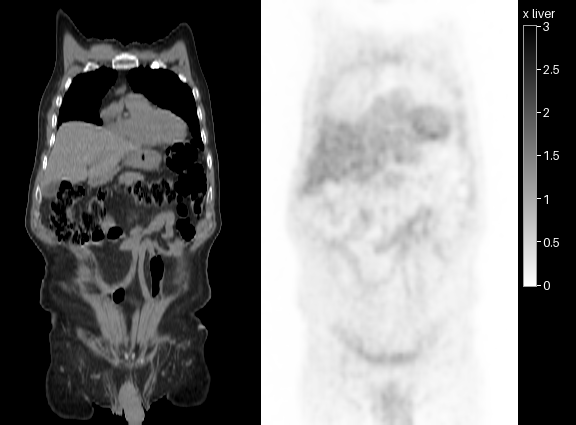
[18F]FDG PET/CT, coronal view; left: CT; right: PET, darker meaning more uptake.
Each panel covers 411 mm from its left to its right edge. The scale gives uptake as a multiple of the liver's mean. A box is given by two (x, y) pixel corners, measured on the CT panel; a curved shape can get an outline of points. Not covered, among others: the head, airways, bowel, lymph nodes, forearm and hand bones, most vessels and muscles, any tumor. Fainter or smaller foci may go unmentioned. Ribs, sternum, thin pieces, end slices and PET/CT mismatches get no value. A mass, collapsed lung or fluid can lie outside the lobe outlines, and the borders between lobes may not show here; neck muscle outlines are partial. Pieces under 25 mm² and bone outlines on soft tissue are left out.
The plane lies in the front part of the trunk.
Gallbladder, (42, 181)-(60, 196), mean uptake 0.9 times the liver's. The liver is at (42, 122)-(140, 186), mean uptake on this slice 1.0 times the whole liver's mean. Right middle lobe (59, 100)-(101, 124): mean uptake 0.4 times the liver's. Left upper lobe, outline (141, 66) (142, 69) (167, 69) (168, 72) (173, 72) (174, 75) (177, 75) (183, 84) (187, 84) (194, 97) (194, 105) (197, 109) (197, 121) (202, 146) (193, 143) (194, 137) (188, 122) (181, 115) (178, 115) (177, 111) (171, 111) (170, 108) (157, 105) (156, 102) (152, 102) (140, 90) (134, 90) (129, 80) (129, 72) (131, 69) (140, 69), mean uptake 0.2 times the liver's. The right upper lobe is at (64, 69)-(116, 99), mean uptake 0.3 times the liver's. Pancreas: (119, 172)-(142, 183). The stomach is at (125, 150)-(162, 171) and (92, 178)-(108, 186), mean uptake 0.7 times the liver's. Myocardium, (143, 109)-(186, 143), mean uptake 0.8 times the liver's. Right atrium (102, 106)-(117, 130): mean uptake 0.7 times the liver's. Left ventricle (152, 112)-(181, 140): mean uptake 0.9 times the liver's. Right ventricle, (117, 97)-(156, 143), mean uptake 0.7 times the liver's. Portal and splenic vein: (89, 162)-(93, 165). Sternum at (113, 53)-(137, 68). Right ribs: (84, 62)-(95, 71) and (65, 78)-(70, 86) and (56, 97)-(61, 105) and (52, 116)-(55, 124) and (51, 134)-(53, 143) and (43, 156)-(46, 168) and (36, 187)-(40, 199). The left ribs are at (158, 62)-(164, 68) and (179, 75)-(185, 80) and (193, 91)-(197, 99) and (198, 109)-(201, 118) and (201, 131)-(205, 143) and (207, 156)-(211, 168) and (207, 187)-(211, 199).